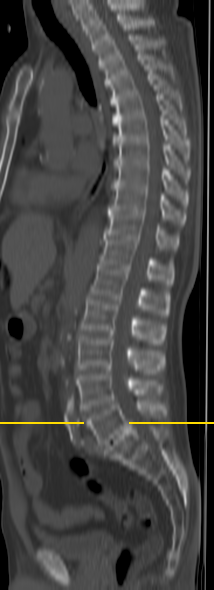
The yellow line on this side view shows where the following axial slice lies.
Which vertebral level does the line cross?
The slice is at L5.
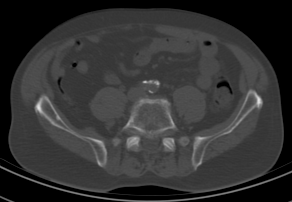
Transverse CT slice, bone window.
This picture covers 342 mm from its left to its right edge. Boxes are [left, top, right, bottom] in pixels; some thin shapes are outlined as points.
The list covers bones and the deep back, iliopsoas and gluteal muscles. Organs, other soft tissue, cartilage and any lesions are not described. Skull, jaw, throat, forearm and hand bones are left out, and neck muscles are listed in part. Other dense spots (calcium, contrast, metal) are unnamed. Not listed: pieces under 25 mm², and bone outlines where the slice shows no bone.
Anatomy:
- L5 vertebra: [123, 99, 174, 134] and [129, 142, 138, 150] and [164, 145, 170, 150]
- Left ilium: outline 250,90 261,99 261,106 253,109 231,132 213,139 206,146 201,162 195,169 192,154 196,137 209,136 226,128 237,116
- Right ilium: outline 42,95 48,98 58,116 72,130 102,141 106,151 104,166 98,164 86,141 51,124 36,112 35,105
- Sacrum: [179, 137, 188, 145] and [164, 139, 174, 146] and [127, 137, 136, 145] and [113, 139, 119, 145]
- Left deep back muscles: [155, 153, 189, 176]
- Right deep back muscles: [109, 148, 144, 175]
- Left gluteus medius: outline 251,113 256,114 256,119 254,128 247,137 222,153 205,157 207,148 213,142 233,132
- Right gluteus medius: outline 44,126 51,126 82,141 90,148 93,158 87,160 58,143 46,134
- Left psoas: [174, 87, 204, 121]
- Left iliacus: outline 240,102 237,112 227,124 207,133 201,132 223,121
- Right psoas: [92, 88, 125, 121]
- Right iliacus: [75, 129, 97, 136]